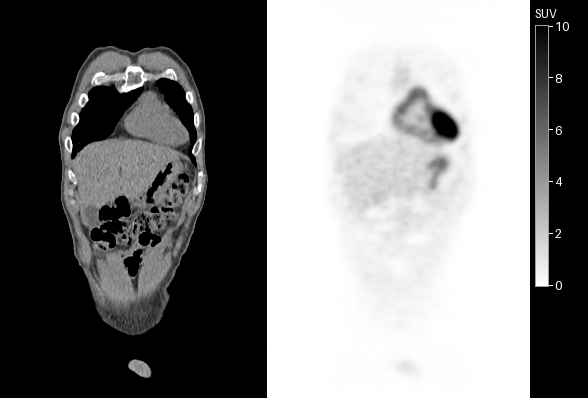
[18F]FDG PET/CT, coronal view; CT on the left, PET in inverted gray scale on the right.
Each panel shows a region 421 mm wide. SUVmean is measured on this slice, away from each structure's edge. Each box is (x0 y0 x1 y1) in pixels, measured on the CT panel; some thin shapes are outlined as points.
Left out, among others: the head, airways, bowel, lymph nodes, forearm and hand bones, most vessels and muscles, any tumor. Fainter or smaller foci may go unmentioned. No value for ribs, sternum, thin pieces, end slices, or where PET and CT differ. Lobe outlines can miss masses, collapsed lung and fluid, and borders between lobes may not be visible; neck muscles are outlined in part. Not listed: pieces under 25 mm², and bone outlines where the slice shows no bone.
The plane lies in the front part of the trunk.
Anatomy and uptake:
Gallbladder: (84 205 98 224); SUVmean 1.2
Liver: (74 139 178 213); SUVmean 1.6
Right lower lobe: (71 146 80 155)
Right middle lobe: (71 98 133 145); SUVmean 0.4
Left upper lobe: (156 79 192 121) and (189 126 195 162); SUVmean 0.3
Right upper lobe: (87 84 142 102)
Stomach: (131 160 182 207); SUVmean 2.2
Myocardium: (168 118 188 142); peak above SUV 10, the top of the scale
Right ventricle: (124 92 177 145); SUVmean 3.7
Sternum: (122 66 144 91)
Right ribs: (91 73 97 82) and (78 94 86 106) and (71 113 77 125) and (64 137 70 149) and (68 169 72 177)
Left ribs: (168 69 177 78) and (186 92 192 102) and (195 115 198 125) and (193 141 200 153)